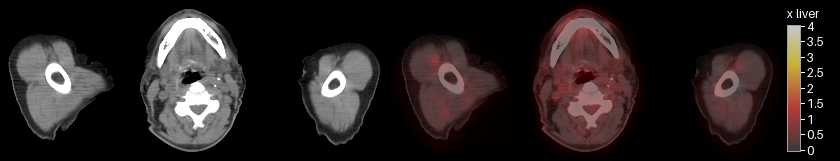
[18F]FDG PET/CT, axial view; CT on the left, PET fused with CT on the right.
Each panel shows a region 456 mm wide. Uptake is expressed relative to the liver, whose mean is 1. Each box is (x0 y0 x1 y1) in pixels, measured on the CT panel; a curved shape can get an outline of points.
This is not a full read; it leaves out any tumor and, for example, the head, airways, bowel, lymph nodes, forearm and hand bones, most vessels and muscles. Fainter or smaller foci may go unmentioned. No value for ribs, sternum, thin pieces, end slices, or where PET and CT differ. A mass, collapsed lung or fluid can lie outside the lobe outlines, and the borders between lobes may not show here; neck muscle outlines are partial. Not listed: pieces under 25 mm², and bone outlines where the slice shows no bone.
Level of the middle cervical spine.
Left humerus, (322 71 345 96), about 0.3 x liver. The right humerus is at (46 63 69 92), about 0.3 x liver. Cervical vertebrae (parts of two levels): (190 83 203 91) and (176 92 218 128).